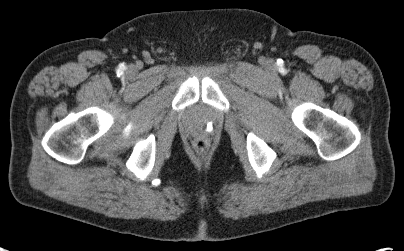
Transverse CT slice, soft-tissue window.
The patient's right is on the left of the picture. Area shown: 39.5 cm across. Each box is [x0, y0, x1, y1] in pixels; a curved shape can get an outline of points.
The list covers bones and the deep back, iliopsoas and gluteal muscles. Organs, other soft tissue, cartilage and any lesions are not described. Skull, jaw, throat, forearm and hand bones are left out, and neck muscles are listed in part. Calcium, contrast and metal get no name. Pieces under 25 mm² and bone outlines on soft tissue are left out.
Pelvic level.
Left ischium: [247, 133, 275, 177]. Left pubis at [202, 76, 228, 112]. Right ischium at [126, 134, 155, 180]. Right pubis at [172, 76, 198, 110]. The left femur is at [291, 102, 360, 160]. The right femur is at [42, 106, 113, 163]. Left gluteus maximus: [221, 159, 369, 217]. The right gluteus maximus is at [33, 162, 181, 218]. Left iliopsoas muscle: [292, 73, 323, 98]. The right iliopsoas muscle is at [79, 74, 111, 100].